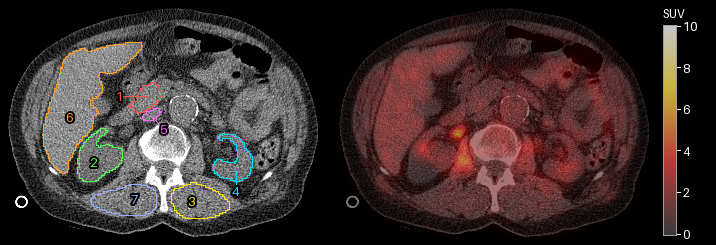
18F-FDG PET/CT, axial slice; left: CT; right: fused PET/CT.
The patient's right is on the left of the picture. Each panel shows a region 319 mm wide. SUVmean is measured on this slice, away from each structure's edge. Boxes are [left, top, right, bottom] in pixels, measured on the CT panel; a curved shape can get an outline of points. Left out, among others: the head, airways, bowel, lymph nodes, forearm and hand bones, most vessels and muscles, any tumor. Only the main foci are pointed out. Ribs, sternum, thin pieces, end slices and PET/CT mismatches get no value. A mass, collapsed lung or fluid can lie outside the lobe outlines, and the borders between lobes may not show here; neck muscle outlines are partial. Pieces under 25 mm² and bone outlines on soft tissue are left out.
Abdominal level.
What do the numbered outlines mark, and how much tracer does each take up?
1: pancreas, SUVmean 1.4
2: right kidney, SUVmean 1.5
3: left deep back muscles, SUVmean 1.1
4: left kidney, SUVmean 2.1
5: inferior vena cava
6: liver, SUVmean 1.9
7: right deep back muscles, SUVmean 1.1
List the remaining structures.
Gallbladder: [91, 97, 109, 112]
Stomach: [130, 64, 152, 86]
Aorta: [170, 94, 198, 123]; SUVmean 1.7
Left psoas: [188, 137, 202, 172]; SUVmean 2.6
Right psoas: [123, 139, 138, 172]; no mean, as the focus overlaps it
Vertebrae (parts of two levels): [140, 124, 189, 164] and [145, 165, 155, 183] and [173, 168, 182, 184] and [150, 176, 176, 210]; SUVmean 2.1
Left rib: [263, 173, 270, 178]
There is a focus of increased uptake over the right psoas (peak SUV 5.1 in this picture), at [126, 145, 138, 165].
Further areas of uptake in the abdomen or pelvis: [122, 129, 131, 138]; peak SUV 6.0 in this picture.